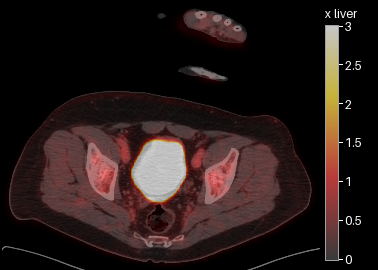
[18F]FDG PET/CT, axial view; fused image.
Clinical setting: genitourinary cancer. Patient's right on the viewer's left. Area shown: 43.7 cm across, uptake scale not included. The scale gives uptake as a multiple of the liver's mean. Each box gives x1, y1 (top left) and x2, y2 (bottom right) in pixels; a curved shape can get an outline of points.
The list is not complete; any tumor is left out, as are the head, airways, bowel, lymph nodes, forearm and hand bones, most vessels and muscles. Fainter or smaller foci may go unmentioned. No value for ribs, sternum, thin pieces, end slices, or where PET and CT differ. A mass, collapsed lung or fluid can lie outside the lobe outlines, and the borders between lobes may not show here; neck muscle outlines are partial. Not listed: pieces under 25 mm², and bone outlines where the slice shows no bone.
Pelvic level.
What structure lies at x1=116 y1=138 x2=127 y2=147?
Right external iliac artery.
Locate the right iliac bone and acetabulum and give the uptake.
At x1=86 y1=142 x2=117 y2=200; about 0.7 x liver.
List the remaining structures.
Left gluteus minimus: outline 245,149 250,151 247,178 235,194 225,198 237,178 241,153; about 0.3 x liver
Right gluteus medius: x1=46 y1=137 x2=74 y2=192; about 0.3 x liver
Left iliopsoas muscle: x1=203 y1=136 x2=243 y2=164; about 0.2 x liver
Bladder: x1=135 y1=136 x2=184 y2=190; peak above the display maximum of 3 x liver
Sacrum: outline 135,232 145,239 149,236 167,237 169,240 180,235 183,237 179,240 173,240 167,247 164,246 163,242 152,242 149,247 144,240 134,236; about 0.4 x liver
Left external iliac artery: x1=197 y1=148 x2=204 y2=156
Right gluteus minimus: x1=68 y1=144 x2=91 y2=190; about 0.3 x liver
Right iliopsoas muscle: x1=83 y1=128 x2=119 y2=160; about 0.2 x liver
Left gluteus maximus: outline 270,196 272,196 272,205 265,213 219,231 201,241 186,242 189,233 199,225; about 0.2 x liver
Right gluteus maximus: outline 47,176 62,192 77,197 89,203 98,212 118,220 136,241 130,243 121,240 78,217 49,205 43,194 43,183; about 0.2 x liver
Left external iliac vein: x1=192 y1=153 x2=201 y2=167
Right external iliac vein: x1=121 y1=147 x2=129 y2=162
Left iliac bone: x1=205 y1=148 x2=238 y2=203; about 0.7 x liver
Left gluteus medius: x1=223 y1=150 x2=274 y2=209; about 0.3 x liver
On PET there is increased uptake at x1=131 y1=140 x2=185 y2=201, in or next to the bladder (peak above the display maximum of 3 x liver).